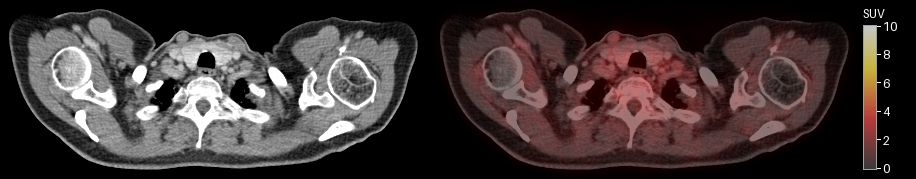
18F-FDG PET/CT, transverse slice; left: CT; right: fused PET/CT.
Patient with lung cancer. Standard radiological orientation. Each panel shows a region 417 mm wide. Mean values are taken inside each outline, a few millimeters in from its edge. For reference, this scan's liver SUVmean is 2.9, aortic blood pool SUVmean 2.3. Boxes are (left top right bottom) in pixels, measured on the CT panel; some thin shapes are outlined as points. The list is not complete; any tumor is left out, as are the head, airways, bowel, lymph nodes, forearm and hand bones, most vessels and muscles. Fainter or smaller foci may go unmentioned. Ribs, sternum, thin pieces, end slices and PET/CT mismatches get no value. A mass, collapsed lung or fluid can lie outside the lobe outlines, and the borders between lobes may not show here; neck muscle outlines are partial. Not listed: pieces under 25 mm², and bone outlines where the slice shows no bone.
The slice passes through the thoracic inlet.
Upper lobe of the left lung: (233 82 249 107). The upper lobe of the right lung is at (153 80 172 104). Left lobe of the thyroid, (205 43 230 65), mean SUV 1.9, below the liver. Right lobe of the thyroid (182 43 204 69): mean SUV 2.0, below the liver. Left paraspinal muscles (205 122 235 145): mean SUV 1.3. Right paraspinal muscles (167 119 195 142): mean SUV 1.2. Left clavicle: (269 68 286 87). Right clavicle: (132 66 145 84). The left humerus is at (327 56 375 109), mean SUV 0.4. The right humerus is at (51 46 91 92), mean SUV 0.5. The left scapula is at (299 72 335 108) and (320 121 354 139), mean SUV 1.0. The right scapula is at (71 81 115 107) and (74 110 97 139), mean SUV 0.8. Vertebrae (parts of two levels) (187 77 221 96) and outline 190,97 198,97 194,105 201,117 211,108 209,99 217,100 221,108 235,117 234,121 211,119 201,132 198,147 199,128 195,120 184,114 175,114 176,109 183,108: mean SUV 2.0. Right ribs at (147 81 163 91) and (173 91 185 102) and (138 106 157 119). Left ribs at (248 85 264 96) and outline 224,97 242,109 263,112 267,115 266,121 256,122 244,116 238,116 226,106 223,101.